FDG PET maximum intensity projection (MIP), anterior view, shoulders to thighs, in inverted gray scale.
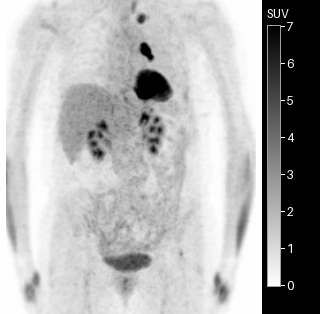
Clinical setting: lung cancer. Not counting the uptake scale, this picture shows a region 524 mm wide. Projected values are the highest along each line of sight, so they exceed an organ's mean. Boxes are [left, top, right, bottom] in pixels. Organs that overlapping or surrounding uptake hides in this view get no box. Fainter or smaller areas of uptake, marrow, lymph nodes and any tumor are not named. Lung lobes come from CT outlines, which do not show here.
[{"structure": "heart", "location": "[101, 61, 173, 110]", "uptake": "peak above the display maximum of SUV 7"}, {"structure": "liver", "location": "[57, 84, 150, 167]", "uptake": "around SUV 2.6 as projected"}, {"structure": "left kidney", "location": "[135, 107, 168, 159]", "uptake": "peak above the display maximum of SUV 7"}, {"structure": "right kidney", "location": "[82, 113, 112, 164]", "uptake": "peak above the display maximum of SUV 7"}, {"structure": "bladder", "location": "[101, 251, 152, 273]", "uptake": "SUV up to 5.5 here"}]
Focal uptake in the left lung field, in or next to the upper lobe of the left lung, at [138, 41, 154, 62]: peak above the display maximum of SUV 7. A focus of increased uptake lies in the left lung field, in or next to the upper lobe of the left lung, at [136, 14, 146, 24]; SUV up to 6.0 here. There is a focus of increased uptake in or next to an elbow, forearm or hand (SUV up to 4.7 here), at [219, 286, 225, 294]. Focal uptake over the left lobe of the thyroid, at [131, 2, 136, 10]: SUV up to 3.6 here.